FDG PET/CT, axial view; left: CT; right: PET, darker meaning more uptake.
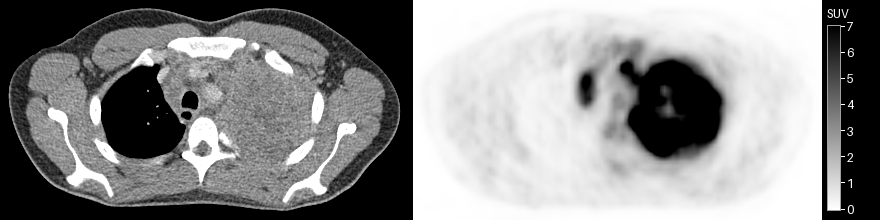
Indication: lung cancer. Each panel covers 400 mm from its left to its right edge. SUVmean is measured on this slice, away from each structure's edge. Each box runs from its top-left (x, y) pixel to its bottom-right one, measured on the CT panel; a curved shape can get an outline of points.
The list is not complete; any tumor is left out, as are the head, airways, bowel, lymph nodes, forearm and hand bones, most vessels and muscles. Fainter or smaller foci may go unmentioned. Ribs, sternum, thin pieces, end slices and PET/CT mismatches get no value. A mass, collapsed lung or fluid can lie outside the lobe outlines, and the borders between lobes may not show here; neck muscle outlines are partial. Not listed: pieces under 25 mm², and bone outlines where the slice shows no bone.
The slice passes through the chest.
Anatomy and uptake:
Upper lobe of the right lung: (101, 65) to (184, 157); mean SUV 0.5
Left paraspinal muscles: (208, 162) to (242, 189); mean SUV 1.2
Right paraspinal muscles: (160, 161) to (196, 186); mean SUV 0.7
Left scapula: outline (342, 123) (352, 123) (355, 129) (340, 138) (333, 155) (320, 172) (319, 182) (325, 190) (317, 193) (306, 187) (294, 191) (284, 200) (295, 183) (309, 177) (328, 158); mean SUV 0.8
Right scapula: outline (50, 108) (65, 114) (71, 147) (86, 168) (106, 179) (110, 194) (102, 183) (92, 178) (77, 184) (69, 182) (68, 177) (76, 169) (75, 158) (61, 124) (49, 116); mean SUV 1.1
Sternum: (175, 37) to (244, 58)
Vertebra: outline (200, 118) (213, 122) (217, 149) (233, 155) (212, 161) (201, 180) (197, 167) (183, 157) (183, 153) (190, 152) (204, 158) (214, 151) (203, 139) (194, 146) (189, 144) (191, 127); mean SUV 2.7
Right ribs: (131, 51) to (153, 67) and (91, 98) to (100, 123) and (97, 141) to (117, 161)
Left ribs: (266, 51) to (291, 72) and (312, 95) to (322, 121) and (220, 134) to (228, 144) and (286, 141) to (311, 164)
An area of increased uptake lies in the chest, left of the midline, covering (200, 54) to (313, 161); peak above the display maximum of SUV 7. A focus of increased uptake lies in the chest, right of the midline, next to the upper lobe of the right lung, at (163, 65) to (187, 108); peak above the display maximum of SUV 7.